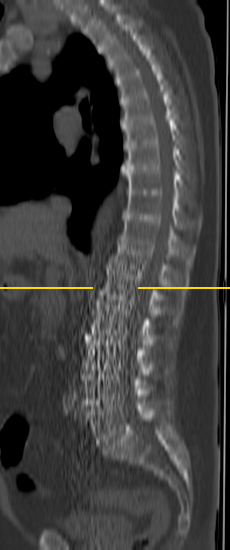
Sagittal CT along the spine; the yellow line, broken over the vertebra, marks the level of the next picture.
The line runs through the body of L1.
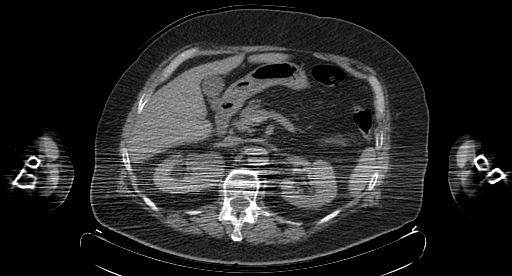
Axial CT, soft-tissue window.
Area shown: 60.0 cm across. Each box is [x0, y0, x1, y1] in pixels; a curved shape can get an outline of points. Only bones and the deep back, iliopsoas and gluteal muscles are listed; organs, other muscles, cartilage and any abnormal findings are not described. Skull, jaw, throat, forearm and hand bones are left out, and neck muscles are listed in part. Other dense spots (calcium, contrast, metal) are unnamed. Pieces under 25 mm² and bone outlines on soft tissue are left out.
On this slice:
Part of T12: [225, 214, 249, 240]
L1 vertebra: [218, 169, 268, 222]
Left 9th rib: [376, 134, 382, 147]
Left 10th rib: [369, 174, 377, 189]
Left 11th rib: [320, 210, 339, 222]
Left 12th rib: [284, 219, 296, 225]
Right 9th rib: [138, 96, 145, 111]
Right 10th rib: [123, 149, 129, 169]
Right 11th rib: [144, 197, 155, 209]
Right 12th rib: [186, 209, 202, 215]
Left deep back muscles: [244, 218, 297, 243]
Right deep back muscles: [171, 215, 230, 236]